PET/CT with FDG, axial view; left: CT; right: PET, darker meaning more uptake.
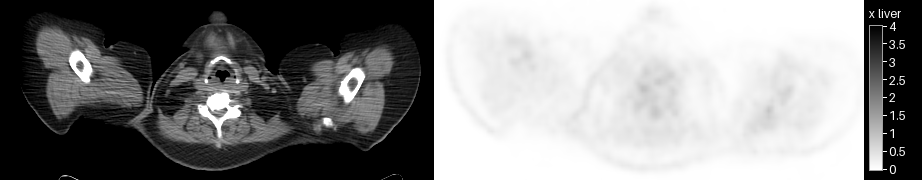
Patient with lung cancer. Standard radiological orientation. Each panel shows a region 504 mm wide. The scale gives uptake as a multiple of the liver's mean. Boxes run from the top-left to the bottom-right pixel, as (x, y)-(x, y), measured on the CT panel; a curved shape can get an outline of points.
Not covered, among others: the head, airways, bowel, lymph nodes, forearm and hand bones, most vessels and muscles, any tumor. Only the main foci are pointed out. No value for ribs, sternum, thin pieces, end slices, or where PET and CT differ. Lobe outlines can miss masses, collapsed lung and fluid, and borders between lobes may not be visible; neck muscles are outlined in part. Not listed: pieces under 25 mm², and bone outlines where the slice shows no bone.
The slice passes through the middle of the neck.
Structures:
- Left deep back muscles (part): (225, 121)-(245, 140); mean uptake 0.5 times the liver's
- Right deep back muscles (part): (190, 121)-(210, 139); mean uptake 0.4 times the liver's
- Left humerus: (340, 67)-(364, 101); mean uptake 0.4 times the liver's
- Right humerus: (69, 50)-(90, 81); mean uptake 0.5 times the liver's
- Left scapula: (325, 119)-(330, 124)
- Cervical vertebrae (parts of two levels): (208, 94)-(227, 104) and outline (227, 97) (229, 99) (227, 104) (230, 107) (239, 105) (237, 108) (239, 114) (226, 118) (220, 124) (219, 136) (213, 121) (200, 113) (198, 105) (204, 106) (215, 118) (221, 118) (228, 109) (225, 106) (211, 109) (207, 100) (219, 105)